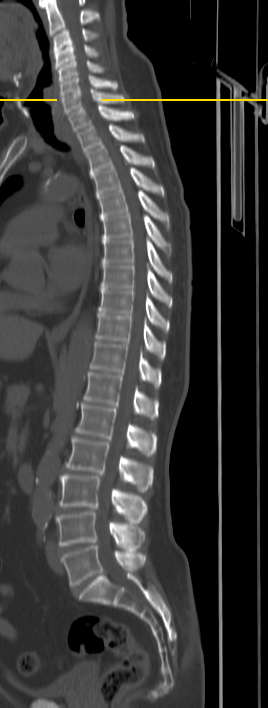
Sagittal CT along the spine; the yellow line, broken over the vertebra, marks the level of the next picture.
Level: C7.
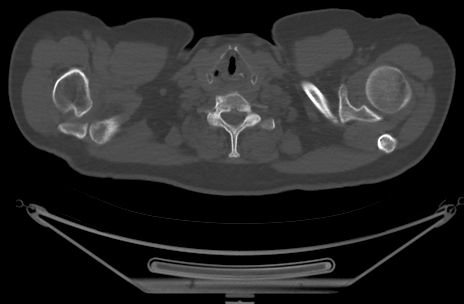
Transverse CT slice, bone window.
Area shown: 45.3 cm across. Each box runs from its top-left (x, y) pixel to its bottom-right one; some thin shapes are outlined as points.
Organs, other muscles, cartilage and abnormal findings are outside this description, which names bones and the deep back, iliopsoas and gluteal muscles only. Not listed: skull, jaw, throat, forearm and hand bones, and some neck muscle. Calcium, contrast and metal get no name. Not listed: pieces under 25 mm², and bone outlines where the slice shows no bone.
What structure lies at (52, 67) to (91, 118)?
Right humerus.
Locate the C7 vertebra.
Outline (230, 93) (242, 96) (249, 103) (251, 112) (259, 116) (259, 121) (238, 133) (238, 155) (235, 157) (229, 156) (230, 134) (222, 126) (211, 124) (205, 112) (198, 111) (206, 108) (213, 112) (215, 98) and (256, 105) to (266, 110).
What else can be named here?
Right deep back muscles (part): (192, 127) to (224, 155)
Left deep back muscles (part): (240, 130) to (273, 159)
Right scapula: (59, 117) to (88, 137)
Right clavicle: (89, 117) to (121, 143)
Part of T1: (262, 119) to (274, 128)
Left humerus: (365, 65) to (411, 113)
Left scapula: (338, 87) to (383, 125) and (377, 133) to (397, 152)
Left clavicle: outline (303, 82) (312, 84) (321, 93) (339, 124) (329, 120) (316, 107) (304, 90)